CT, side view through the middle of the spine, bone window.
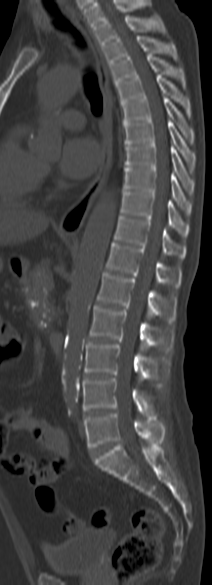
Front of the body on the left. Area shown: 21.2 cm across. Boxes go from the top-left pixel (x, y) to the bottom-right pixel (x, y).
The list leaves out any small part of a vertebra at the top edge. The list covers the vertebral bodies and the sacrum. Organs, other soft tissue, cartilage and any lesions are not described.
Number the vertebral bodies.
The T1 vertebra is at (84, 5) to (103, 23). T2 at (95, 24) to (115, 42). T3 at (104, 42) to (124, 61). T4 at (111, 60) to (135, 80). T5: (119, 79) to (143, 101). The T6 vertebra is at (123, 100) to (149, 119). T7 at (125, 123) to (154, 143). T8 at (126, 145) to (155, 166). T9 at (125, 169) to (155, 191). The T10 vertebra is at (122, 192) to (152, 215). The T11 vertebra is at (116, 218) to (147, 243). T12 at (108, 244) to (141, 272). The L1 vertebra is at (100, 276) to (133, 304). L2: (90, 307) to (124, 338). L3 at (86, 344) to (119, 371). L4: (83, 379) to (116, 407). L5 at (85, 414) to (119, 446). Sacrum and coccyx: (93, 444) to (192, 572).